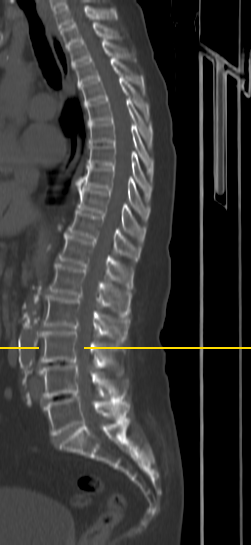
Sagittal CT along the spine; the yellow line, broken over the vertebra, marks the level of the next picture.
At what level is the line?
The line runs through the body of L3.
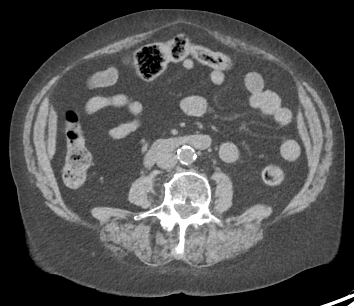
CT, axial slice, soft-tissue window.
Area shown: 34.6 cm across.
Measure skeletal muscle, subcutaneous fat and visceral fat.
Visceral fat: 246 cm², mean density -105 HU
Skeletal muscle: 126 cm², mean density 0 HU
Subcutaneous fat: 230 cm², mean density -111 HU